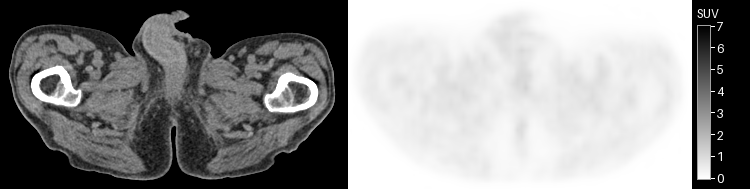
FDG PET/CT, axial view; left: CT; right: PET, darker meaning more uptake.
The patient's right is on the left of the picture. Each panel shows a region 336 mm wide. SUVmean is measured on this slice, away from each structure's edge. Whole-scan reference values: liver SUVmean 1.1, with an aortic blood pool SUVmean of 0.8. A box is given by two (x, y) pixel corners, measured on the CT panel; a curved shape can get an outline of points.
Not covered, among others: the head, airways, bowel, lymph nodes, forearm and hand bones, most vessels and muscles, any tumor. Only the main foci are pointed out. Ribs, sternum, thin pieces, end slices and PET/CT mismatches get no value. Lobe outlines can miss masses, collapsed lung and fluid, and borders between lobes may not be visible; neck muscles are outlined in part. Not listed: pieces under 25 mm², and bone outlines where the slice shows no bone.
Level of the upper thighs, below the pelvic bones.
The left gluteus maximus is at (216, 121)-(302, 168), SUVmean 0.5. Right gluteus maximus, (46, 115)-(136, 168), SUVmean 0.5. Left femur (265, 72)-(317, 111): SUVmean 0.5. Right femur (31, 65)-(80, 106): SUVmean 0.6.